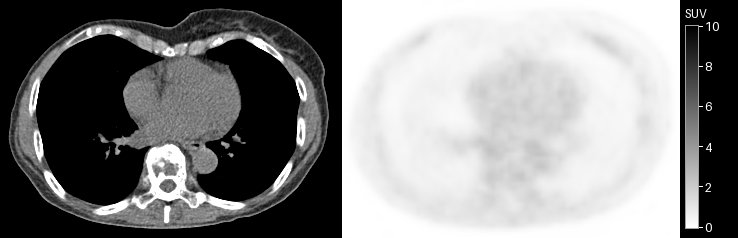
PET/CT with FDG, axial view; CT on the left, PET in inverted gray scale on the right.
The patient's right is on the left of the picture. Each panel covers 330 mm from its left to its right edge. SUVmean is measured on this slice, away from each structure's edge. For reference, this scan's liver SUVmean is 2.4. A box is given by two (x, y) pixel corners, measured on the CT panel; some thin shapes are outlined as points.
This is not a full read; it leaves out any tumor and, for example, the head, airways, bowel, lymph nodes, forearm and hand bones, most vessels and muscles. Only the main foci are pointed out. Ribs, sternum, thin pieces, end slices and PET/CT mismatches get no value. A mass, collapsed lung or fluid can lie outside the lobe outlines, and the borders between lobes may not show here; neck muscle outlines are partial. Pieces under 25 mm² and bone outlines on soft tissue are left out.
Thoracic level.
Left lower lobe (198, 90)-(299, 200): SUVmean 0.5, well below the liver. The right lower lobe is at (36, 103)-(146, 203), SUVmean 0.6, well below the liver. Right middle lobe, (36, 35)-(160, 119), SUVmean 0.4, well below the liver. Left upper lobe, (207, 40)-(296, 116), SUVmean 0.3, well below the liver. The myocardium is at outline (220, 69) (232, 70) (243, 87) (239, 116) (225, 128) (213, 125) (233, 103) (232, 89) (225, 80) (212, 83) (202, 92) (184, 91) (207, 73), SUVmean 1.4, below the liver. Left atrium (143, 109)-(212, 140): SUVmean 1.7, below the liver. Right atrium (121, 69)-(160, 119): SUVmean 1.5, below the liver. Left ventricle (180, 81)-(232, 122): SUVmean 1.6, below the liver. Right ventricle (158, 58)-(214, 88): SUVmean 1.6, below the liver. The aorta is at (192, 147)-(217, 174), SUVmean 1.8, below the liver. The left deep back muscles are at (172, 201)-(215, 222), SUVmean 1.2. Right deep back muscles, (126, 201)-(162, 222), SUVmean 1.1. The sternum is at (163, 48)-(176, 55). The vertebrae (parts of two levels) are at (136, 144)-(199, 208) and (164, 206)-(169, 222), SUVmean 1.6. Right ribs at (63, 27)-(93, 49) and (30, 80)-(38, 116) and (35, 130)-(43, 160) and (46, 172)-(65, 197) and (96, 195)-(137, 213). The left ribs are at (252, 38)-(282, 62) and (297, 78)-(305, 100) and (297, 120)-(303, 146) and (270, 164)-(289, 193) and outline (198, 191) (220, 200) (243, 205) (237, 208) (224, 208) (223, 206) (213, 205) (201, 201) (197, 195).